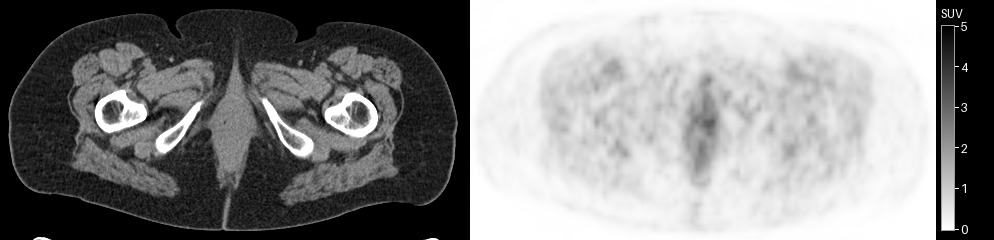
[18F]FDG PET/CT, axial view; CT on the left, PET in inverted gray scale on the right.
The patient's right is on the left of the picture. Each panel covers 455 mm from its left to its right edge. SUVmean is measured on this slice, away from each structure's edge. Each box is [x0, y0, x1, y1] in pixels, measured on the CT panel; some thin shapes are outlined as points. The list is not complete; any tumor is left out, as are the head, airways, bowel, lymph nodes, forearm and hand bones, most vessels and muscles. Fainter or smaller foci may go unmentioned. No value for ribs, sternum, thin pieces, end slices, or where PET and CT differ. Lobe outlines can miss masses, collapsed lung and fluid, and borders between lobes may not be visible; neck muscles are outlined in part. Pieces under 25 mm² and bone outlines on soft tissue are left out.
Pelvis.
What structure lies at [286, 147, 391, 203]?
Left gluteus maximus, mean SUV 0.7.
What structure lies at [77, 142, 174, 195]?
Right gluteus maximus, mean SUV 0.7.
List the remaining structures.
Left ischiopubic ramus and ischium: outline 261,99 270,102 287,127 305,134 313,142 308,155 295,155 280,140; mean SUV 0.8
Right femur: [95, 90, 145, 132]; mean SUV 0.9
Left femur: [325, 92, 377, 137]; mean SUV 0.9
Right ischiopubic ramus and ischium: outline 197,102 200,102 199,109 180,140 171,149 160,152 155,146 158,136 179,124; mean SUV 0.9